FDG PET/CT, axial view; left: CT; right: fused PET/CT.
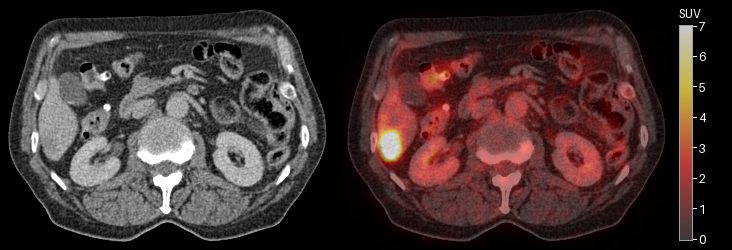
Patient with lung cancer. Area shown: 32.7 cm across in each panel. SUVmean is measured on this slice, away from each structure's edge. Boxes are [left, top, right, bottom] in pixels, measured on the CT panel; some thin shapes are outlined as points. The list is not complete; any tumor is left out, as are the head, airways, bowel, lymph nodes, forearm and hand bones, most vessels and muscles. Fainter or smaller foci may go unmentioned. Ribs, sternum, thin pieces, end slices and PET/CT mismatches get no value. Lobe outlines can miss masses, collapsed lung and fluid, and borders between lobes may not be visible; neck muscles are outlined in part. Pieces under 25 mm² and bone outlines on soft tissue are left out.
Abdominal level.
Gallbladder, [58, 73, 85, 104], SUVmean about 1.1, below the liver. The left kidney is at [213, 132, 263, 186], SUVmean about 2.0, similar to the liver. Right kidney [70, 136, 120, 186]: SUVmean about 2.3, above the liver. Liver [39, 78, 77, 155]: SUVmean about 2.0. The pancreas is at [132, 76, 169, 95], SUVmean about 1.6, below the liver. Aorta [166, 96, 188, 117]: SUVmean about 1.9, similar to the liver. The inferior vena cava is at [132, 99, 152, 118], SUVmean about 1.4, below the liver. Left deep back muscles [173, 182, 242, 223]: SUVmean about 0.7. The right deep back muscles are at [86, 187, 159, 223], SUVmean about 0.8. Left psoas: [195, 141, 205, 168]. Right psoas at [127, 141, 139, 171]. Vertebra, [139, 141, 193, 163] and [153, 174, 180, 212], SUVmean about 1.5. Right ribs: [32, 132, 37, 151] and [52, 172, 65, 188]. Left ribs: [286, 85, 294, 95] and [301, 125, 308, 144] and [277, 165, 289, 183].
There is increased uptake at [38, 129, 61, 160] (peak over SUV 7, where the scale ends).